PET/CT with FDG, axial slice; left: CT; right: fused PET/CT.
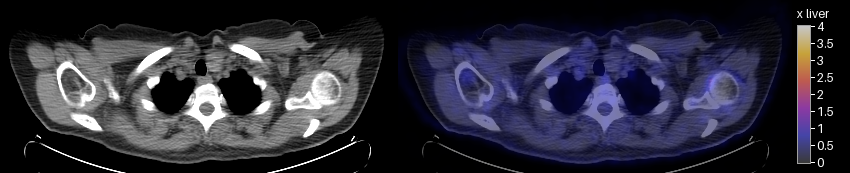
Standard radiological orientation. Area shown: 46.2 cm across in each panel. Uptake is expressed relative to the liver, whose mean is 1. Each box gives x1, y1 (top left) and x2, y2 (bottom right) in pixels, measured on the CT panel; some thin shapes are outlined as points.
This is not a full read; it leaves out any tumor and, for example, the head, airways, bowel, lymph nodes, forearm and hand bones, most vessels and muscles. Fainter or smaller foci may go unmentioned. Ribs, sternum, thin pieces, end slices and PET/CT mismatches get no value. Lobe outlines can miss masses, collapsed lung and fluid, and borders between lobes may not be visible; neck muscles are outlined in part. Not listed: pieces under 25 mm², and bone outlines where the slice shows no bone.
Lower neck and top of the chest.
[{"structure": "upper lobe of the left lung", "location": "x1=219 y1=70 x2=260 y2=114", "uptake": "about 0.2 x liver"}, {"structure": "upper lobe of the right lung", "location": "x1=152 y1=73 x2=194 y2=113", "uptake": "about 0.3 x liver"}, {"structure": "left lobe of the thyroid", "location": "x1=205 y1=53 x2=218 y2=69"}, {"structure": "left paraspinal muscles", "location": "x1=211 y1=119 x2=236 y2=140", "uptake": "about 0.4 x liver"}, {"structure": "right paraspinal muscles", "location": "x1=177 y1=117 x2=202 y2=138", "uptake": "about 0.4 x liver"}, {"structure": "left clavicle", "location": "x1=233 y1=45 x2=259 y2=59"}, {"structure": "right clavicle", "location": "outline 162,49 169,50 142,71 137,71 148,56"}, {"structure": "left humerus", "location": "x1=310 y1=72 x2=340 y2=106", "uptake": "about 0.2 x liver"}, {"structure": "right humerus", "location": "x1=57 y1=61 x2=95 y2=109", "uptake": "about 0.4 x liver"}, {"structure": "left scapula", "location": "x1=286 y1=91 x2=321 y2=109 and x1=305 y1=119 x2=319 y2=135", "uptake": "about 0.4 x liver"}, {"structure": "right scapula", "location": "x1=72 y1=109 x2=99 y2=129 and x1=108 y1=88 x2=119 y2=102"}, {"structure": "vertebrae (parts of two levels)", "location": "x1=195 y1=84 x2=216 y2=94 and outline 204,90 207,93 216,93 220,109 226,113 225,116 215,119 207,130 197,118 184,113"}, {"structure": "right ribs", "location": "x1=147 y1=77 x2=158 y2=88 and x1=187 y1=94 x2=193 y2=104 and x1=143 y1=100 x2=154 y2=110"}, {"structure": "left ribs", "location": "x1=254 y1=78 x2=265 y2=89 and x1=219 y1=95 x2=225 y2=105 and x1=254 y1=101 x2=269 y2=114"}]